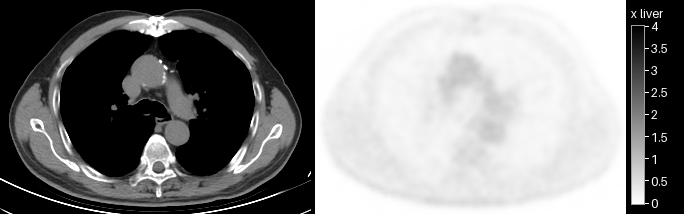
[18F]FDG PET/CT, transverse slice; CT on the left, PET in inverted gray scale on the right.
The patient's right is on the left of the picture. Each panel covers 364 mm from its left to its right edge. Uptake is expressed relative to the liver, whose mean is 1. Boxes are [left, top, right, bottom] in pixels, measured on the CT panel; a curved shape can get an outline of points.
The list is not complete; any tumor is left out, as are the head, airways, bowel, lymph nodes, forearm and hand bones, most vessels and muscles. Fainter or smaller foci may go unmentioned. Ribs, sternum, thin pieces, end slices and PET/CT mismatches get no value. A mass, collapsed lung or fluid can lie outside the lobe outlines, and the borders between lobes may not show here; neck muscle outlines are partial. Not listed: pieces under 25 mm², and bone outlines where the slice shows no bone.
Chest.
On this slice:
- Left lower lobe: [176, 135, 236, 174]; mean uptake 0.2 times the liver's
- Right lower lobe: [92, 116, 152, 175]; mean uptake 0.2 times the liver's
- Left upper lobe: [160, 32, 253, 148]; mean uptake 0.2 times the liver's
- Right upper lobe: [60, 32, 151, 164]; mean uptake 0.2 times the liver's
- Aorta: [133, 55, 164, 87] and [165, 120, 189, 145]; mean uptake 0.8 times the liver's
- Pulmonary artery: [168, 83, 191, 119]
- Left deep back muscles: [163, 179, 189, 192]; mean uptake 0.3 times the liver's
- Right deep back muscles: [128, 180, 154, 193]; mean uptake 0.3 times the liver's
- Left scapula: outline 277,124 281,126 280,134 275,138 269,138 264,143 258,156 242,170 234,173 237,166 248,163 257,155 262,143
- Right scapula: outline 32,119 38,119 42,122 54,151 61,158 74,163 79,168 78,171 56,156 47,136 43,132 33,129 31,125
- Sternum: [141, 17, 171, 37]
- Vertebrae (parts of two levels): [131, 135, 175, 185] and [156, 188, 160, 196]
- Right ribs: [57, 60, 70, 75] and [53, 91, 59, 112] and [60, 128, 70, 152] and [141, 161, 143, 168] and [84, 167, 111, 181]
- Left ribs: [235, 52, 250, 68] and [253, 83, 260, 100] and [250, 115, 257, 134] and [228, 148, 245, 171]